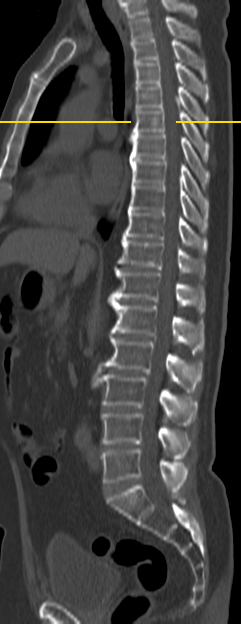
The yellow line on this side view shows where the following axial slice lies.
Level: T6.
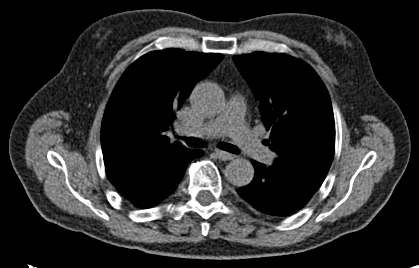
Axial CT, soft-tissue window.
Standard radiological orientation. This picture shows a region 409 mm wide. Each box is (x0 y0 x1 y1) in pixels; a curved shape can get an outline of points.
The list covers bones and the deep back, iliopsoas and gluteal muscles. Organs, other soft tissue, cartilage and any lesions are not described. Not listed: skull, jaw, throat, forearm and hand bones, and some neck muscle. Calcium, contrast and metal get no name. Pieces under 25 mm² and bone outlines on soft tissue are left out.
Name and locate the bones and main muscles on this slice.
Part of T5 at (202 221 208 234). T6 at (171 161 235 219). Left rib 4 at (334 109 341 157). The left rib 5 is at (320 175 333 199). Left rib 6 at (276 209 310 230). Right rib 3 at (134 41 157 59). Right rib 4: (97 149 104 177). Right rib 5 at (108 192 121 208). Right rib 6: (131 207 160 220). Sternum at (202 37 236 53). Left scapula at outline 371,151 375,153 375,159 356,175 348,196 330,213 317,220 320,214 332,209 346,195 353,175 364,157. The right scapula is at outline 50,151 58,154 63,160 67,180 72,189 89,201 94,208 102,211 107,218 97,214 73,194 66,182 64,172 48,160 47,154. Left paraspinal muscles at (211 217 248 237). Right paraspinal muscles at (166 215 199 236).